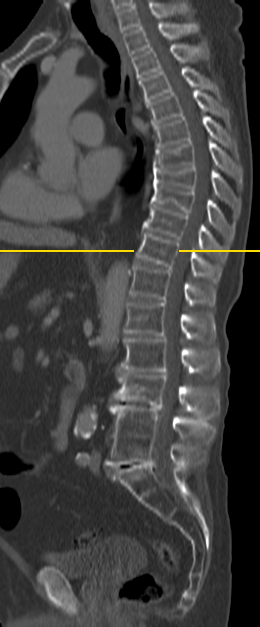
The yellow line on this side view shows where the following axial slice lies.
The line runs through the body of T11.
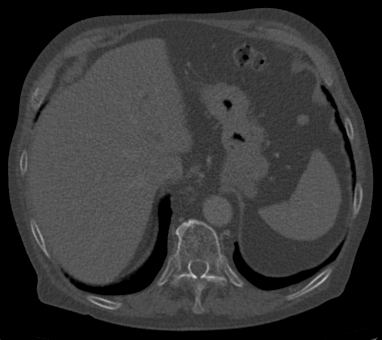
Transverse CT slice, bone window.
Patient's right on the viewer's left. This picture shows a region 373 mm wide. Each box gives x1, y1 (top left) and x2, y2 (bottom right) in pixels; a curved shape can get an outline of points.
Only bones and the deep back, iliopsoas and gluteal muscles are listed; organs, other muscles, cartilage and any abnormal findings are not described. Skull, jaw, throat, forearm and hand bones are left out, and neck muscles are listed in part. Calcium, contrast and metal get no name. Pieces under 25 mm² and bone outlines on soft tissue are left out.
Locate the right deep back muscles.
At x1=132 y1=288 x2=189 y2=315.
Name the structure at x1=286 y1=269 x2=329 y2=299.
Left 10th rib.
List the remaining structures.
Right 8th rib: x1=19 y1=151 x2=26 y2=174
Right 7th rib: x1=32 y1=88 x2=43 y2=108
Right 9th rib: x1=32 y1=220 x2=49 y2=258
Right 10th rib: x1=89 y1=296 x2=122 y2=308
Left deep back muscles: x1=204 y1=288 x2=269 y2=315
Left 9th rib: x1=353 y1=185 x2=362 y2=218
Part of T10: x1=192 y1=283 x2=205 y2=313
Right 11th rib: x1=158 y1=259 x2=174 y2=284
Left 11th rib: x1=222 y1=261 x2=242 y2=285
Left 8th rib: x1=346 y1=119 x2=352 y2=139
T11 vertebra: x1=172 y1=220 x2=225 y2=284